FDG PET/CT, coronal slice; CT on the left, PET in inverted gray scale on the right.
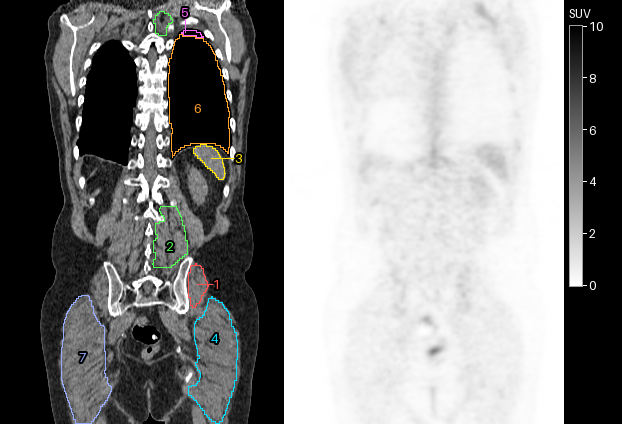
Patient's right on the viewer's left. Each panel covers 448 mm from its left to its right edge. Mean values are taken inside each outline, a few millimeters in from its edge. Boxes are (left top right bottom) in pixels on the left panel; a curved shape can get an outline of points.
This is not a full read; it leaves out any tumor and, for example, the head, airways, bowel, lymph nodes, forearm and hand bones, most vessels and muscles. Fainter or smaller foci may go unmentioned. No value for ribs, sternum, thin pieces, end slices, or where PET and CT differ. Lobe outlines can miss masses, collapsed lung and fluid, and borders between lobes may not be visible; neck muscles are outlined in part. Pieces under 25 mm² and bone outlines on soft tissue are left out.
The plane lies in the back part of the trunk.
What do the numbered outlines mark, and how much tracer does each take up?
1: left gluteus medius, SUVmean 0.7
2: left deep back muscles, SUVmean 0.9
3: spleen, SUVmean 2.1
4: left gluteus maximus, SUVmean 0.7
5: left upper lobe
6: left lower lobe, SUVmean 0.4
7: right gluteus maximus, SUVmean 0.6
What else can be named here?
Left kidney: (188 167 206 203); SUVmean 1.7
Right lower lobe: (77 60 137 164); SUVmean 0.3
Right upper lobe: (84 41 130 108); SUVmean 0.6
Right deep back muscles: (108 203 144 279) and (127 17 146 40); SUVmean 0.8
Right gluteus medius: (92 266 107 301); SUVmean 0.7
Left ilium: (173 257 191 312); SUVmean 1.4
Left ischium: (185 373 190 380)
Left hip bone: (177 347 179 352)
Right ilium: (104 261 121 316); SUVmean 1.2
Sacrum: (118 276 175 314); SUVmean 0.7
Left scapula: outline 226,0 228,0 229,5 220,15 220,25 228,38 229,59 227,59 226,55 226,38 219,27 215,13 212,10 195,8 196,6 194,5 194,2 196,2 201,8 217,9
Right scapula: outline 62,15 65,15 73,26 82,26 93,21 83,27 77,27 75,30 75,44 71,56 73,95 70,87 70,54 74,38 71,28 62,22
Vertebrae (parts of 16 levels): (148 11 151 18) and (148 23 152 31) and (169 26 172 31) and (141 34 162 44) and (155 43 164 53) and (134 45 148 53) and (159 56 161 59) and (142 58 150 76) and (153 60 163 76) and (142 77 163 91) and (142 90 163 106) and (141 105 163 119) and (141 120 147 130) and (155 120 161 130) and (139 135 143 147) and (157 135 162 147) and (138 154 142 166) and (157 154 163 166) and outline 139,173 142,174 148,186 147,196 144,200 142,200 142,188 140,185 124,183 124,180 127,178 137,178 and (152 174 170 200) and (136 193 141 202) and (158 193 162 203) and (123 199 126 202) and (171 201 175 205) and (144 203 157 219) and (134 216 137 219) and (159 216 163 220) and (145 223 152 235) and (145 244 150 258) and (144 261 149 273); SUVmean 1.3
Right ribs: (122 41 133 50) and (89 43 100 53) and (134 56 141 67) and (84 60 89 68) and (139 69 141 80) and (80 77 85 87) and (139 86 141 93) and (78 96 83 106) and (138 101 141 110) and (135 114 140 125) and (76 116 80 130) and (131 137 136 145) and (73 144 78 158) and (128 159 135 168) and (79 176 84 187) and (89 197 93 202)
Left ribs: (185 19 196 23) and (204 30 212 40) and (165 39 172 50) and (216 49 222 59) and (163 54 167 67) and (223 69 227 80) and (164 71 165 78) and (226 90 231 102) and (164 101 167 108) and (163 116 167 127) and (230 118 234 132) and (163 139 168 145) and (230 146 234 158) and (166 159 170 164) and (223 186 228 196)
There is increased uptake outside the named organs at (147 349 153 354) (peak SUV 4.9 in this picture).